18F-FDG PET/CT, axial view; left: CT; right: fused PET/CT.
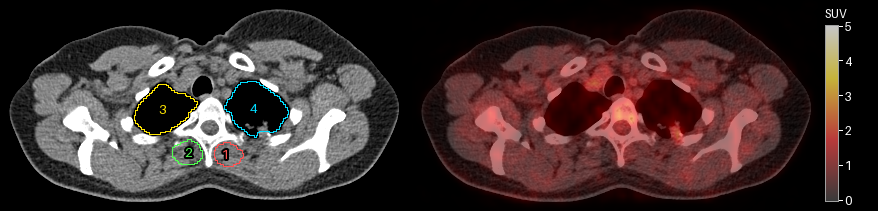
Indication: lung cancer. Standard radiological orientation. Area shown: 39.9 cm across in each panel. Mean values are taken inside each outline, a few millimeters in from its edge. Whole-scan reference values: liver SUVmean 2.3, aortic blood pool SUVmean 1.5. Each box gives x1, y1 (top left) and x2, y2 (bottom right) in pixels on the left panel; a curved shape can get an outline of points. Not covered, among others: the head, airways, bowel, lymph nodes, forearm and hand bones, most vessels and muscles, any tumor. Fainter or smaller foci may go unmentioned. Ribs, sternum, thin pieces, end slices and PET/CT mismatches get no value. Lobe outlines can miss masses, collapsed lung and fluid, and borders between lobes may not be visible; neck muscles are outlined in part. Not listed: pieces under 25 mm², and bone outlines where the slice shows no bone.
The slice passes through the thoracic inlet.
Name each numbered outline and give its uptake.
1: left deep back muscles, SUVmean 0.8
2: right deep back muscles, SUVmean 0.5
3: right upper lobe, SUVmean 0.7, well below the liver
4: left upper lobe, SUVmean 0.8, well below the liver
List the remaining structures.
Left thyroid lobe: x1=212 y1=65 x2=217 y2=70
Left clavicle: x1=229 y1=52 x2=254 y2=71; SUVmean 0.9
Right clavicle: x1=148 y1=57 x2=174 y2=77; SUVmean 1.1
Left scapula: outline 332,108 339,109 345,116 329,129 325,152 328,167 319,171 319,158 310,149 293,152 284,158 288,151 314,133 321,118; SUVmean 1.1
Right scapula: x1=64 y1=106 x2=109 y2=174 and x1=109 y1=141 x2=115 y2=147; SUVmean 1.3
Vertebrae (parts of two levels): x1=198 y1=98 x2=220 y2=111 and outline 220,107 226,131 240,136 242,143 237,144 230,138 218,141 211,147 211,164 206,164 206,152 200,142 193,135 180,137 180,133 194,128 201,112 217,112; SUVmean 1.3
Right ribs: x1=135 y1=88 x2=148 y2=100 and x1=174 y1=112 x2=196 y2=133 and x1=121 y1=118 x2=133 y2=131 and x1=134 y1=133 x2=159 y2=143
Left ribs: x1=260 y1=79 x2=277 y2=91 and x1=291 y1=110 x2=300 y2=124 and x1=266 y1=133 x2=290 y2=144